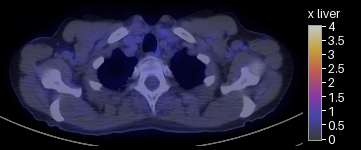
18F-FDG PET/CT, transverse slice; PET fused with CT.
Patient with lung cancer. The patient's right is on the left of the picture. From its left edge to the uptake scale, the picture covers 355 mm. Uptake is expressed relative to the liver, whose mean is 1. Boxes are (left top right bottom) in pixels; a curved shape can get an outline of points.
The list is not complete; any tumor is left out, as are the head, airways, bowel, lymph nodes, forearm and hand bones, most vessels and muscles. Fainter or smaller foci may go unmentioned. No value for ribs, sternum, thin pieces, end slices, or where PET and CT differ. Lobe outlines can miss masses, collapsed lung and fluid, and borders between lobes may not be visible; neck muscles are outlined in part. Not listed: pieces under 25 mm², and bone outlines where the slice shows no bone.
Lower neck and top of the chest.
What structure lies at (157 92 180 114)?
Left deep back muscles, mean uptake 0.4 times the liver's.
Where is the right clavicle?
At (107 29 126 44).
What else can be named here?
Left upper lobe: (171 52 204 88); mean uptake 0.3 times the liver's
Left ribs: (197 55 208 63) and (164 66 172 76) and (204 77 212 85)
Left clavicle: (175 28 195 43)
Left humerus: (245 58 265 79)
Right upper lobe: (98 49 136 88); mean uptake 0.3 times the liver's
Right scapula: (42 69 80 96) and (49 99 62 120); mean uptake 0.4 times the liver's
Right humerus: (40 67 53 80)
Right ribs: (92 55 103 68) and (133 67 138 76) and (91 82 101 89)
Left scapula: (221 67 258 93) and (241 96 256 116); mean uptake 0.3 times the liver's
Vertebrae (parts of two levels): (138 56 163 70) and outline 159,70 168,87 157,97 153,113 145,96 128,87 138,80 141,72
Right deep back muscles: (122 92 147 114); mean uptake 0.4 times the liver's